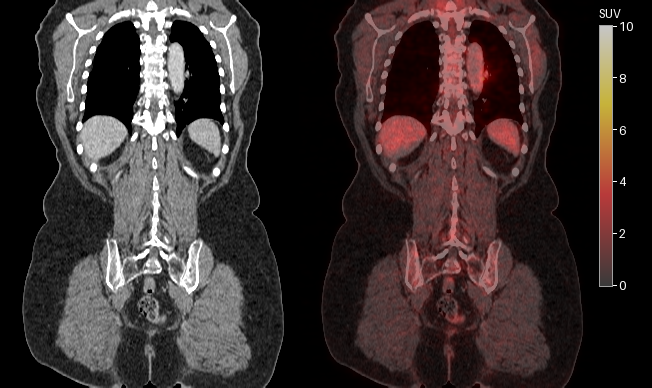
[18F]FDG PET/CT, coronal view; CT on the left, PET fused with CT on the right.
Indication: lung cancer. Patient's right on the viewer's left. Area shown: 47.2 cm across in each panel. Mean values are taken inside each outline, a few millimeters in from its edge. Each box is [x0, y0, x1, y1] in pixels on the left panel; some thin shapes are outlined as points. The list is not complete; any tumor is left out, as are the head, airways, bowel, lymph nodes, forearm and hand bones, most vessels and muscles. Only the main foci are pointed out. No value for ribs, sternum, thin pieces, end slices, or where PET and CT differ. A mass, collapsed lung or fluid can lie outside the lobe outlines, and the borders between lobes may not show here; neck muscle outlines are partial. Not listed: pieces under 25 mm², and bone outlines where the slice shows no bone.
The plane lies in the back part of the trunk.
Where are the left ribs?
At [173, 7, 190, 16] and [165, 21, 170, 27] and [200, 26, 207, 33] and [162, 34, 165, 40] and [211, 41, 215, 48] and [215, 54, 219, 61] and [219, 67, 223, 76] and [219, 84, 224, 93] and [164, 97, 168, 106] and [220, 103, 224, 111] and [166, 109, 172, 121] and [224, 122, 227, 130] and [170, 131, 175, 140] and [223, 144, 227, 153] and [213, 167, 219, 175] and [183, 167, 197, 177].
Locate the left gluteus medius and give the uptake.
At [199, 246, 214, 280]; SUVmean about 0.7.
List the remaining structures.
Right gluteus medius: [98, 246, 107, 269]; SUVmean about 0.8
Right ribs: [109, 11, 130, 21] and [134, 21, 139, 27] and [96, 32, 101, 38] and [140, 34, 143, 40] and [140, 45, 143, 51] and [89, 47, 94, 53] and [140, 58, 142, 65] and [86, 60, 90, 66] and [82, 71, 87, 78] and [140, 73, 142, 76] and [82, 84, 86, 93] and [140, 84, 143, 91] and [138, 97, 143, 106] and [80, 103, 84, 110] and [133, 111, 139, 123] and [76, 122, 81, 130] and [131, 133, 136, 140] and [77, 144, 81, 155] and [90, 163, 96, 171] and [115, 172, 119, 177]
Left lower lobe: [175, 64, 223, 136] and [185, 58, 190, 61]; SUVmean about 0.8
Right ilium: [106, 238, 121, 290]; SUVmean about 1.8
Right deep back muscles: [114, 139, 152, 248] and [129, 0, 146, 10]; SUVmean about 1.0
Aorta: [167, 43, 183, 93]; SUVmean about 1.9 away from the focus
Vertebrae (parts of 17 levels): [147, 0, 156, 10] and [153, 7, 171, 20] and [133, 9, 150, 21] and [143, 21, 147, 29] and [158, 21, 163, 29] and [144, 36, 163, 50] and [143, 51, 163, 61] and [143, 62, 163, 74] and [143, 75, 163, 85] and [145, 86, 163, 98] and [145, 99, 148, 108] and [159, 101, 163, 108] and [136, 111, 152, 134] and [154, 112, 165, 134] and [162, 133, 168, 140] and [152, 139, 156, 149] and [152, 157, 156, 168] and [153, 176, 158, 188] and [152, 193, 158, 207] and [152, 206, 158, 220] and [150, 221, 156, 235] and outline 152,236 156,236 159,242 171,248 167,250 165,246 152,245 151,243 147,243 146,245 144,245 145,242 148,242 151,239; SUVmean about 2.3
Left scapula: outline 232,15 234,15 234,20 226,28 225,35 230,49 233,91 231,91 230,87 231,69 227,41 221,32 218,29 214,29 209,23 210,21 216,28 224,28
Right upper lobe: [94, 21, 138, 61]; SUVmean about 0.6
Spleen: [187, 118, 221, 156]; SUVmean about 2.6
Left gluteus maximus: [178, 262, 245, 374]; SUVmean about 0.7
Left upper lobe: [170, 21, 218, 76]; SUVmean about 0.7
Liver: [80, 116, 127, 160]; SUVmean about 2.5
Left ilium: [181, 240, 201, 293]; SUVmean about 1.7
Right gluteus maximus: [58, 255, 117, 368]; SUVmean about 0.7
Right lower lobe: [82, 43, 139, 130]; SUVmean about 0.7
Right scapula: outline 68,13 71,15 75,25 81,30 89,30 96,24 94,29 79,36 75,45 74,68 70,75 72,100 68,100 67,82 73,66 73,49 78,32 67,20 66,15
Sacrum: [159, 251, 185, 284] and [120, 255, 135, 284] and [143, 259, 160, 273] and [137, 249, 147, 258]; SUVmean about 1.3
Left deep back muscles: [157, 141, 194, 245] and [155, 0, 172, 8]; SUVmean about 1.1
Focal uptake at the edge of the aorta, at [182, 77, 186, 80]: peak SUV 4.3 in this picture.